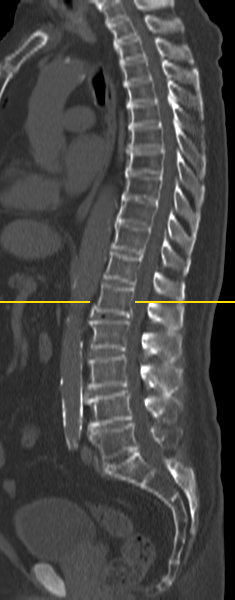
Sagittal CT along the spine; the yellow line, broken over the vertebra, marks the level of the next picture.
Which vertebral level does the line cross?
The line crosses the L1 vertebral body.
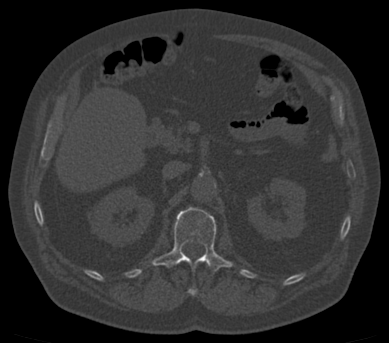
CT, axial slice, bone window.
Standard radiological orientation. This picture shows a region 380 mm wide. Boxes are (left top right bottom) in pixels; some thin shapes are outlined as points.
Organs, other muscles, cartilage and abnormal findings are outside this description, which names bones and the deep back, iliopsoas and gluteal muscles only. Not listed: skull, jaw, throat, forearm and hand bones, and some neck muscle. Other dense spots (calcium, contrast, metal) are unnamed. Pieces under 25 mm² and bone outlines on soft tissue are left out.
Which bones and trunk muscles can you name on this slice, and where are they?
L1 at (152 207 233 272). Left rib 9 at (346 159 354 177). Left rib 10 at (341 215 350 238). Left rib 11: (284 273 305 284). Left rib 12 at (241 270 257 277). Right rib 10: (35 201 42 224). Right rib 11 at (83 269 102 280). Right rib 12 at (123 269 140 277). Left paraspinal muscles: (200 272 271 312). Right paraspinal muscles: (114 270 186 309). Right psoas muscle at (158 232 165 244).